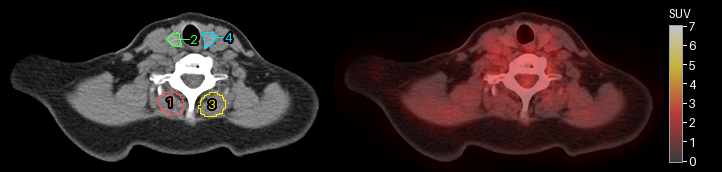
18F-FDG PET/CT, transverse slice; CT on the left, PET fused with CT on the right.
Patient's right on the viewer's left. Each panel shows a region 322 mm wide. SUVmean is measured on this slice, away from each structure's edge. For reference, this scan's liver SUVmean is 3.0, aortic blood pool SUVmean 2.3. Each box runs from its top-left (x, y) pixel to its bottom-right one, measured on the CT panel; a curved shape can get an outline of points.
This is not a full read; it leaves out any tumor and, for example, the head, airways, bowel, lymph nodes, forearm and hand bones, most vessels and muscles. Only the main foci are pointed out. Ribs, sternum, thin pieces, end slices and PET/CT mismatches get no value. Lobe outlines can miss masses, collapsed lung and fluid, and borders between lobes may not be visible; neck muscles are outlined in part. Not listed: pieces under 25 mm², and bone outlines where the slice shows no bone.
Lower neck.
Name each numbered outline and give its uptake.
1: right deep back muscles (part), SUVmean 1.4
2: right thyroid lobe
3: left deep back muscles (part), SUVmean 1.3
4: left thyroid lobe
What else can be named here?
Vertebrae (parts of two levels): (181, 54) to (211, 64) and outline (207, 61) (212, 63) (212, 75) (214, 70) (215, 74) (225, 74) (226, 77) (215, 80) (212, 87) (197, 95) (191, 114) (187, 114) (189, 100) (182, 91) (168, 80) (160, 84) (153, 80) (155, 75) (172, 74) (177, 70) (177, 63) (183, 63) (187, 69) (197, 69)